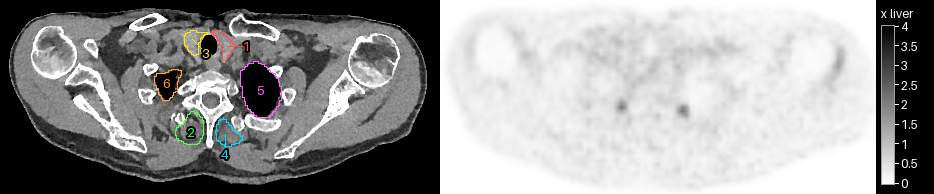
[18F]FDG PET/CT, axial view; left: CT; right: PET, darker meaning more uptake.
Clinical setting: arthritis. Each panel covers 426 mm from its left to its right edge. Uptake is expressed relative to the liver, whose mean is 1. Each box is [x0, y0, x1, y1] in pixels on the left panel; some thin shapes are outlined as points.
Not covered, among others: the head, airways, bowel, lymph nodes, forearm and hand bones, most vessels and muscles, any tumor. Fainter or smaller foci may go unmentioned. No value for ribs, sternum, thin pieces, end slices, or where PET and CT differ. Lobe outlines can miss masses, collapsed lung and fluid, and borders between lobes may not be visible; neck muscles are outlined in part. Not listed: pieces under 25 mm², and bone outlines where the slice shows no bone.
The slice passes through the thoracic inlet.
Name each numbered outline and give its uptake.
1: left thyroid lobe
2: right deep back muscles, mean uptake 0.4 times the liver's
3: right thyroid lobe, mean uptake 0.7 times the liver's
4: left deep back muscles, mean uptake 0.3 times the liver's
5: left upper lobe, mean uptake 0.2 times the liver's
6: right upper lobe
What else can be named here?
Left clavicle: [230, 13, 278, 38]; mean uptake 0.2 times the liver's
Right clavicle: [131, 12, 175, 29]; mean uptake 0.2 times the liver's
Left humerus: [348, 33, 399, 88]; mean uptake 0.2 times the liver's
Right humerus: [30, 26, 77, 78]; mean uptake 0.1 times the liver's
Left scapula: outline 345,70 349,70 364,87 364,94 351,95 349,106 342,114 313,132 289,158 279,158 280,152 304,138 327,115 331,89; mean uptake 0.3 times the liver's
Right scapula: outline 76,64 97,73 107,111 125,135 144,145 143,152 118,148 104,125 76,105 73,99 81,89 64,85 65,76 and [85, 41, 95, 51]; mean uptake 0.3 times the liver's
Vertebrae (parts of three levels): [194, 72, 226, 83] and outline 201,86 224,86 227,101 232,106 213,124 212,148 207,148 205,143 204,118 188,103 197,87 and [176, 113, 189, 126] and [230, 116, 243, 131]; mean uptake 0.5 times the liver's
Right ribs: [144, 64, 157, 75] and [177, 81, 191, 93] and [140, 90, 156, 103]
Left ribs: [269, 67, 282, 76] and [229, 85, 237, 93] and [281, 88, 294, 104] and [243, 114, 280, 130]
A focus of increased uptake lies in the lower neck or upper chest, right of the midline, next to the spine, at [178, 102, 185, 110]; peak uptake 2.1 times the liver's mean.